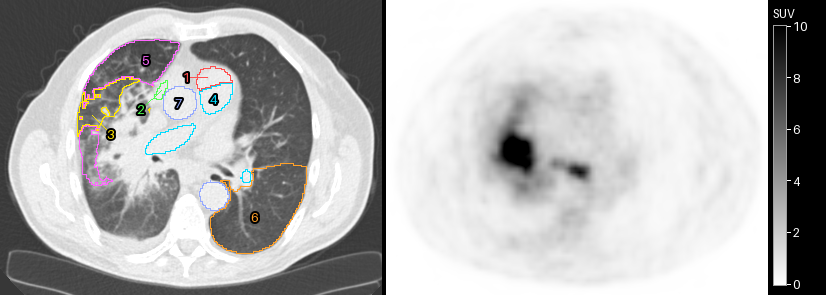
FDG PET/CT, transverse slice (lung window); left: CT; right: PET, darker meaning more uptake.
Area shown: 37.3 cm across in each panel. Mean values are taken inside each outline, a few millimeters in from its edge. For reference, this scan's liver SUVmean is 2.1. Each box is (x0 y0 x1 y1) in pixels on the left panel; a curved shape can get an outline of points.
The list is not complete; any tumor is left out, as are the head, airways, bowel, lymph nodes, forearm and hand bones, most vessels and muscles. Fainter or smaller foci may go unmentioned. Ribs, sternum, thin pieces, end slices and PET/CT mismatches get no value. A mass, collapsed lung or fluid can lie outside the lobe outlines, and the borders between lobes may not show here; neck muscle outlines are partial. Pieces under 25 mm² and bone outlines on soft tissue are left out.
The slice passes through the chest.
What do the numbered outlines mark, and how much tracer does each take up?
1: right ventricular outflow tract at its junction with the pulmonary artery, SUVmean 1.3, below the liver
2: right atrium
3: right middle lobe
4: pulmonary artery, SUVmean 1.9, similar to the liver
5: right upper lobe, SUVmean 0.8, well below the liver
6: left lower lobe, SUVmean 0.5, well below the liver
7: aorta, SUVmean 1.9, similar to the liver
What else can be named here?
Right lower lobe: (82 174 179 240); SUVmean 0.9, below the liver
Left upper lobe: (190 34 312 167); SUVmean 0.4, well below the liver
Left deep back muscles: (191 262 232 278); SUVmean 0.7
Right deep back muscles: (143 260 181 276); SUVmean 1.1
Left scapula: (313 165 340 216)
Right scapula: outline 43,164 48,165 50,180 58,192 59,205 73,219 70,219 57,207 53,188 42,180 40,167
Sternum: (179 24 213 39)
Vertebrae (parts of two levels): (171 197 205 239) and (169 247 180 255) and (192 247 203 255) and (178 257 194 275); SUVmean 2.3
Right ribs: (79 51 107 88) and (66 131 73 158) and (71 174 81 199) and (85 217 101 245) and outline 168,234 172,239 171,245 154,259 139,262 130,258 153,250 166,239
Left ribs: (280 48 302 73) and (313 115 318 138) and (310 160 318 185) and (282 209 302 245) and (202 233 235 261)
Increased uptake in the chest, right of the midline, next to the right lower lobe and the right upper lobe covers (100 85 206 199) (peak above SUV 10, the top of the scale).